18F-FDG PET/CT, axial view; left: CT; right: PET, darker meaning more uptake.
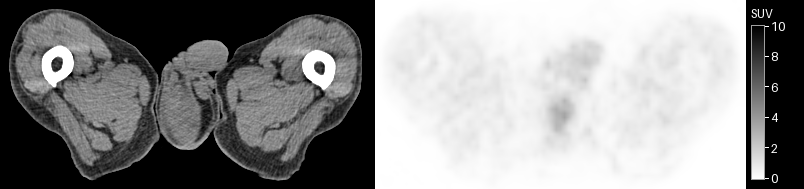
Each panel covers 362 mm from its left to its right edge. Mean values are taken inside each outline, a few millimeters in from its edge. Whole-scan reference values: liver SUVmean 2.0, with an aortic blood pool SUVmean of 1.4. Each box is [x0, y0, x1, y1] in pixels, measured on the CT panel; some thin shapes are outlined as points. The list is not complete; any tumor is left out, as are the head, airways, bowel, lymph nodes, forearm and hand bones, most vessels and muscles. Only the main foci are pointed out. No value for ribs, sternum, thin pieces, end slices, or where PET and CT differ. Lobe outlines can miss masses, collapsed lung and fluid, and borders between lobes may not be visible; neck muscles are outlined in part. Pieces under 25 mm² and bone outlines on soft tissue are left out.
Upper thighs.
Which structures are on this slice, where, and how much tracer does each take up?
Anatomy and uptake:
Left gluteus maximus: [303, 105, 322, 130]
Left femur: [302, 50, 335, 88]; SUVmean 0.5
Right femur: [41, 45, 73, 85]; SUVmean 0.7